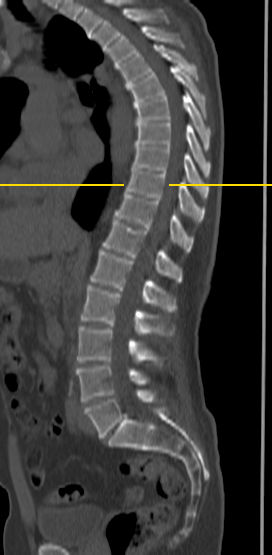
Sagittal CT along the spine; the yellow line, broken over the vertebra, marks the level of the next picture.
Level: T10.
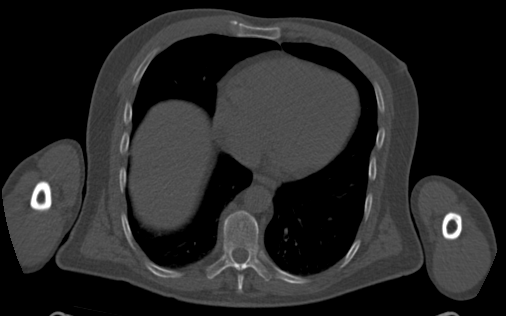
Transverse CT slice, bone window.
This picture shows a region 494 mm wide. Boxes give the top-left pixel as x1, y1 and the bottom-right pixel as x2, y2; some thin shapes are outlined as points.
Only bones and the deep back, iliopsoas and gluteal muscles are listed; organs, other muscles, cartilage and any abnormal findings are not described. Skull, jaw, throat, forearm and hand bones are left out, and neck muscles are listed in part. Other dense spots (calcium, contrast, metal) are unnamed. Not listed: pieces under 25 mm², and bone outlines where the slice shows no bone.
Part of T9 at x1=238 y1=274 x2=242 y2=288. The T10 vertebra is at x1=206 y1=211 x2=270 y2=279. Left 5th rib: x1=375 y1=83 x2=384 y2=111. Left 6th rib: x1=377 y1=129 x2=384 y2=148. Left 7th rib: x1=369 y1=159 x2=376 y2=179. Left 8th rib: x1=365 y1=194 x2=371 y2=221. Left 9th rib at x1=340 y1=240 x2=359 y2=267. Left 10th rib at x1=277 y1=268 x2=307 y2=282 and x1=259 y1=252 x2=265 y2=259. Right 5th rib: x1=132 y1=49 x2=156 y2=84. The right 6th rib is at x1=124 y1=103 x2=131 y2=124. The right 7th rib is at x1=120 y1=132 x2=128 y2=153. The right 8th rib is at x1=120 y1=168 x2=125 y2=191. Right 9th rib: x1=121 y1=214 x2=134 y2=248. The right 10th rib is at x1=147 y1=263 x2=183 y2=276. The sternum is at x1=237 y1=23 x2=279 y2=38. The left humerus is at x1=442 y1=212 x2=462 y2=240. Right humerus: x1=30 y1=181 x2=51 y2=213. Left deep back muscles at x1=246 y1=272 x2=291 y2=295. Right deep back muscles at x1=188 y1=272 x2=234 y2=290.